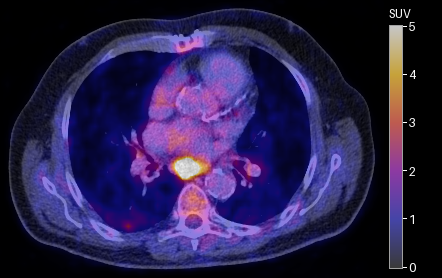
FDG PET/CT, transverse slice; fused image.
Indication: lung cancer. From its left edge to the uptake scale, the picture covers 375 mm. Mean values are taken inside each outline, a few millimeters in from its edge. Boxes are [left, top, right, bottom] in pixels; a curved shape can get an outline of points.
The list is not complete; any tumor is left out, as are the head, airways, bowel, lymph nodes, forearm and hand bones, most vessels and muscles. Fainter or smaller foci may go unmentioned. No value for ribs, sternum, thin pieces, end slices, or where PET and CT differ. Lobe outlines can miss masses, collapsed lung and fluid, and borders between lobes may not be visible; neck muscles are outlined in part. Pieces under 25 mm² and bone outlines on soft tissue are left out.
Chest.
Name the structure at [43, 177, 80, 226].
Right scapula.
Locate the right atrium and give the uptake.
At [150, 72, 181, 114]; SUVmean 2.0.
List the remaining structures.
Aorta: [177, 86, 215, 114] and [205, 169, 235, 198]; SUVmean 1.6
Pulmonary artery: [250, 166, 259, 175]
Right lower lobe: [69, 141, 182, 231]; SUVmean 0.9
Left scapula: [300, 154, 340, 214]
Junction of the right ventricular outflow tract and the main pulmonary artery: [196, 53, 247, 97]; SUVmean 1.3
Right middle lobe: [69, 53, 175, 161]; SUVmean 0.6
Right deep back muscles: [151, 236, 190, 255]; SUVmean 0.9
Left upper lobe: [239, 49, 309, 163]; SUVmean 0.6
Left atrium: [168, 121, 210, 154]; SUVmean 2.0
Vertebrae (parts of two levels): outline 190,184 204,192 209,203 207,218 229,230 229,237 203,232 196,237 177,234 159,242 157,236 160,232 179,223 179,196 and [191, 239, 196, 249]; SUVmean 2.4
Right ribs: [62, 101, 70, 138] and [66, 173, 82, 208] and [172, 213, 176, 220] and [91, 221, 122, 240]
Left ribs: [285, 62, 310, 103] and [303, 156, 315, 191] and [274, 206, 296, 228] and outline 211,209 219,217 229,222 254,226 258,229 250,234 237,234 215,222 210,216
Left lower lobe: [217, 139, 309, 225]; SUVmean 0.8
Left deep back muscles: [200, 235, 235, 252]; SUVmean 1.2
Right upper lobe: [94, 52, 150, 78]
Sternum: [173, 30, 204, 51]
A focus of increased uptake lies in the chest, near the midline, next to the right lower lobe, at [172, 156, 208, 179]; peak above SUV 5, the top of the scale.